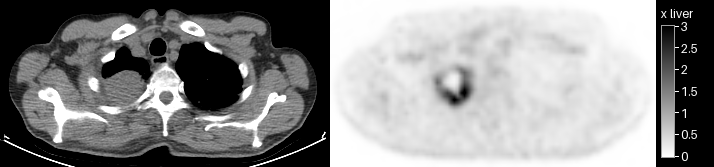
FDG PET/CT, axial view; CT on the left, PET in inverted gray scale on the right.
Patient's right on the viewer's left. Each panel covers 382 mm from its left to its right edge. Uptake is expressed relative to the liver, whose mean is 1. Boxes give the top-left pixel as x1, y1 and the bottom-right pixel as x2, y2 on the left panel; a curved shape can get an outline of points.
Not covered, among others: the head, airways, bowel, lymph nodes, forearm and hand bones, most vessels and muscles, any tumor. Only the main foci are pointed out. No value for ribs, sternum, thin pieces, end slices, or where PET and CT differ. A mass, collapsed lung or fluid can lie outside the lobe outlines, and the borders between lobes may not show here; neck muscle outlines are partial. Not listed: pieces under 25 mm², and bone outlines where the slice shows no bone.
The slice passes through the thoracic inlet.
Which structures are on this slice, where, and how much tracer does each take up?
Left upper lobe x1=176 y1=43 x2=242 y2=110: mean uptake 0.3 times the liver's. The right upper lobe is at outline 122,47 134,58 146,61 147,78 141,66 128,63 120,68 102,70 104,64 112,60. Left deep back muscles, x1=170 y1=110 x2=194 y2=133, mean uptake 0.4 times the liver's. Right deep back muscles, x1=133 y1=109 x2=160 y2=130, mean uptake 0.5 times the liver's. Left clavicle: x1=181 y1=22 x2=205 y2=36. Right clavicle: x1=111 y1=25 x2=134 y2=40. The left scapula is at outline 272,92 284,95 285,99 273,103 258,125 257,136 261,142 258,146 254,145 254,132 249,128 231,124 207,128 212,122 222,124 250,121 261,112. The right scapula is at outline 47,86 54,88 58,92 64,104 68,108 72,110 87,111 97,115 102,119 92,118 90,117 87,121 89,119 88,118 85,118 84,119 85,120 83,117 81,119 80,122 78,122 75,118 68,119 61,127 60,141 54,141 54,136 57,131 57,123 54,117 54,106 51,102 41,99 38,95 38,92 42,88, mean uptake 0.5 times the liver's. The vertebrae (parts of two levels) are at x1=151 y1=66 x2=178 y2=86 and outline 166,85 176,86 178,95 189,106 175,109 171,113 165,123 164,135 164,121 158,109 153,106 145,109 139,107 154,96 156,88, mean uptake 0.7 times the liver's. The right ribs are at x1=102 y1=52 x2=113 y2=62 and x1=89 y1=78 x2=98 y2=90 and x1=134 y1=86 x2=151 y2=104 and x1=101 y1=106 x2=121 y2=113. The left ribs are at x1=205 y1=42 x2=219 y2=52 and x1=239 y1=64 x2=246 y2=77 and x1=179 y1=83 x2=183 y2=92 and x1=242 y1=87 x2=251 y2=100 and x1=205 y1=117 x2=213 y2=119.
There is a focus of increased uptake in the lower neck or upper chest, right of the midline, next to a right rib (peak above 3 times the liver's mean, the top of the scale), at x1=105 y1=68 x2=142 y2=106.